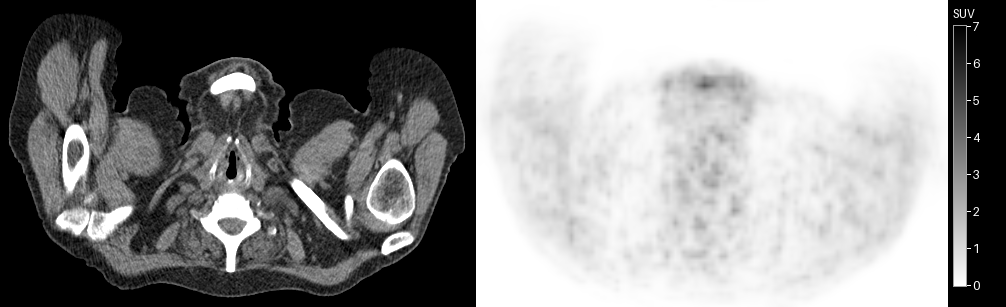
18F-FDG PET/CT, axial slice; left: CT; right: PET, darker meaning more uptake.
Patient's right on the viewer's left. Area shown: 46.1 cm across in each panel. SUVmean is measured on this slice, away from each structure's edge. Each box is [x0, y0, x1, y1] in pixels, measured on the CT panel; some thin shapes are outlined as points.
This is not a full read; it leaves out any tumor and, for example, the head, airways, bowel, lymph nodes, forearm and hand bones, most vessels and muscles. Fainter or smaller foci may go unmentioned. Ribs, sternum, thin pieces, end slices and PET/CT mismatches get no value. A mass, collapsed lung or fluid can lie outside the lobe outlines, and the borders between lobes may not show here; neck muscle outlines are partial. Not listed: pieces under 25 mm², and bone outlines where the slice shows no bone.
Level of the lower cervical spine.
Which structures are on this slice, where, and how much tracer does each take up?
| Structure | Location | Uptake |
|---|---|---|
| left deep back muscles (part) | [240, 236, 275, 264] | SUVmean 0.8 |
| right deep back muscles (part) | [182, 231, 221, 261] | SUVmean 0.8 |
| left clavicle | outline 294,179 304,184 323,203 331,218 353,236 342,238 328,228 292,187 | SUVmean 0.7 |
| right clavicle | [87, 207, 132, 238] | SUVmean 1.3 |
| left humerus | [366, 159, 414, 224] | SUVmean 0.9 |
| right humerus | [63, 124, 88, 192] and [83, 196, 90, 204] | SUVmean 1.1 |
| left scapula | [382, 231, 412, 254] and [344, 197, 352, 231] | SUVmean 1.0 |
| right scapula | [56, 203, 89, 234] | SUVmean 1.1 |
| vertebrae (parts of three levels) | [219, 194, 242, 203] and outline 242,199 248,202 252,218 258,219 259,227 239,242 233,270 226,270 225,244 191,211 210,214 214,202 235,204 and [259, 211, 273, 218] and [268, 227, 275, 233] | SUVmean 0.9 |
A focus of increased uptake lies at the level of the lower neck, over 4 cm in front of the spine, near the midline, at [221, 77, 238, 89]; peak SUV 4.5 in this picture.